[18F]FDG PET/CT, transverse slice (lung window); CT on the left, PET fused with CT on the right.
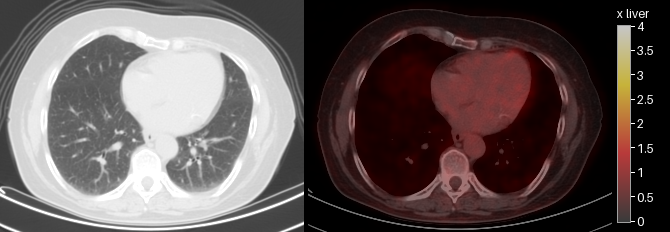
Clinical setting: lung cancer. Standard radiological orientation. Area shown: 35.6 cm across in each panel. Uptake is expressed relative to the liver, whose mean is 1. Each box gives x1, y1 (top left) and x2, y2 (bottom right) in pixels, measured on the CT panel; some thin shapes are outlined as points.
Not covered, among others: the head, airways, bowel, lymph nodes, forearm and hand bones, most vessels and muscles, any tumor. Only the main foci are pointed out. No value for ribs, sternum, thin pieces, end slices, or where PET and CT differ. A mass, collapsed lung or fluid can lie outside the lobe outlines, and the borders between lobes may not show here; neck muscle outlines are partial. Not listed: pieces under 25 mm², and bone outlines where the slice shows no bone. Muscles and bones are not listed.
Chest.
The left lower lobe is at x1=167 y1=101 x2=251 y2=192, mean uptake 0.3 times the liver's. Right lower lobe, x1=47 y1=86 x2=144 y2=195, mean uptake 0.3 times the liver's. Right middle lobe x1=53 y1=34 x2=145 y2=93: mean uptake 0.4 times the liver's. The left upper lobe is at x1=219 y1=54 x2=253 y2=108, mean uptake 0.3 times the liver's. Myocardium: outline 199,54 210,55 217,60 222,70 223,87 210,115 199,125 191,127 188,123 208,107 216,91 217,73 214,66 205,59 197,61 188,70 181,85 166,99 164,92 183,66. The left atrium is at x1=143 y1=103 x2=187 y2=129, mean uptake 0.7 times the liver's. The right atrium is at x1=121 y1=70 x2=162 y2=113, mean uptake 0.6 times the liver's. Left ventricle x1=167 y1=60 x2=216 y2=122: mean uptake 0.7 times the liver's. The right ventricle is at x1=143 y1=52 x2=198 y2=93, mean uptake 0.6 times the liver's. Aorta x1=155 y1=134 x2=177 y2=158: mean uptake 0.7 times the liver's.